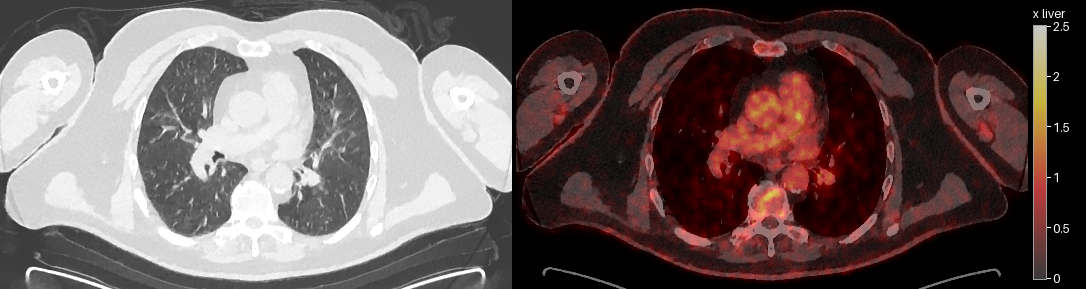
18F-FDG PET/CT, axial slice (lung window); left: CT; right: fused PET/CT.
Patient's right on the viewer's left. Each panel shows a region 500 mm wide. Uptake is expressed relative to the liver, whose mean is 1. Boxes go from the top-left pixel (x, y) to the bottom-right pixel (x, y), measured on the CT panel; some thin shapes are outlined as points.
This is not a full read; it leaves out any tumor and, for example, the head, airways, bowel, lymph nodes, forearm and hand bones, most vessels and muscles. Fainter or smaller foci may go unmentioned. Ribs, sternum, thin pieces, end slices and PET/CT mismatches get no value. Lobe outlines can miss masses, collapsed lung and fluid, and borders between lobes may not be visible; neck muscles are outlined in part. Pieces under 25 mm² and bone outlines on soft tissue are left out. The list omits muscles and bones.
Thoracic level.
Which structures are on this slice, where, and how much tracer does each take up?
Structures:
Left lower lobe: (278, 169) to (367, 237)
Right lower lobe: (138, 152) to (248, 237)
Right middle lobe: (136, 81) to (214, 157)
Left upper lobe: (296, 47) to (370, 177); mean uptake 0.2 times the liver's
Right upper lobe: (158, 46) to (248, 101); mean uptake 0.2 times the liver's
Aorta: (229, 90) to (266, 125) and (267, 165) to (294, 192); mean uptake 1.0 times the liver's
Main pulmonary artery: (263, 73) to (293, 127); mean uptake 1.0 times the liver's
Pulmonary artery: (212, 134) to (259, 152) and (311, 174) to (317, 181)